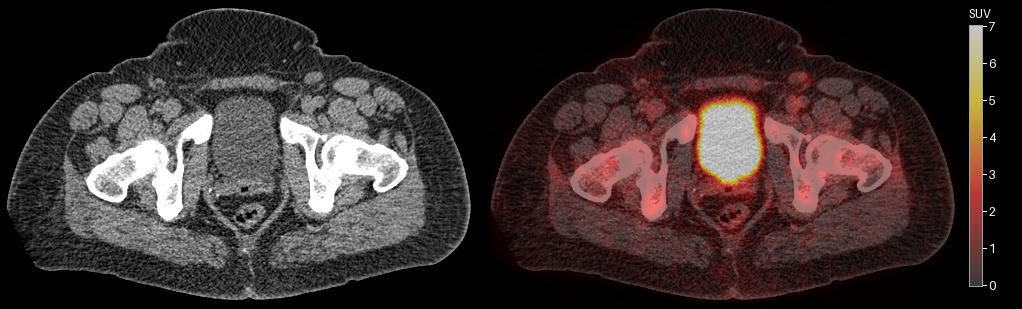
18F-FDG PET/CT, transverse slice; CT on the left, PET fused with CT on the right.
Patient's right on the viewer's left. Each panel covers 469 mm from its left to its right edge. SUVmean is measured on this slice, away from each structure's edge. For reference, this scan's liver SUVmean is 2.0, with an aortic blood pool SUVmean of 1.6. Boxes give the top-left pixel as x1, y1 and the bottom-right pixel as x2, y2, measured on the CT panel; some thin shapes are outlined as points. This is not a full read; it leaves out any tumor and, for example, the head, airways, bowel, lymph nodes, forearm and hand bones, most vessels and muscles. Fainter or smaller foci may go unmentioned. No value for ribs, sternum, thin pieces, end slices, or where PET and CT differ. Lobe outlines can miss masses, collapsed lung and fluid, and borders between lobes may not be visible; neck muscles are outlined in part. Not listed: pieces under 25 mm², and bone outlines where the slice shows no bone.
The slice passes through the pelvis.
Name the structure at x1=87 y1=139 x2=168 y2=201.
Right femur, SUVmean 1.4.
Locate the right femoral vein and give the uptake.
At x1=163 y1=101 x2=181 y2=116; SUVmean 1.4, below the liver.
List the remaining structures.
Left femoral artery: x1=314 y1=96 x2=324 y2=106
Right iliopsoas: x1=118 y1=106 x2=152 y2=138; SUVmean 0.8
Urinary bladder: x1=213 y1=99 x2=277 y2=174; peak above SUV 7, the top of the scale
Left gluteus maximus: x1=273 y1=185 x2=422 y2=264; SUVmean 0.6
Right acetabulum, superior pubic ramus and ischium: outline 204,114 211,114 211,133 203,142 183,140 180,146 182,207 174,218 164,219 156,208 158,196 153,182 161,172 175,171 178,165 176,145 181,132; SUVmean 1.8
Right gluteus maximus: x1=70 y1=199 x2=222 y2=265; SUVmean 0.6
Left femur: x1=321 y1=134 x2=407 y2=191; SUVmean 1.4
Left acetabulum, superior pubic ramus and ischium: outline 281,117 325,136 315,143 314,162 318,168 328,166 340,176 329,212 315,212 310,207 306,151 302,145 286,141 281,136; SUVmean 1.5
Left iliopsoas: x1=327 y1=99 x2=369 y2=136; SUVmean 0.9
Left femoral vein: x1=301 y1=97 x2=315 y2=113
Right femoral artery: x1=154 y1=101 x2=164 y2=110